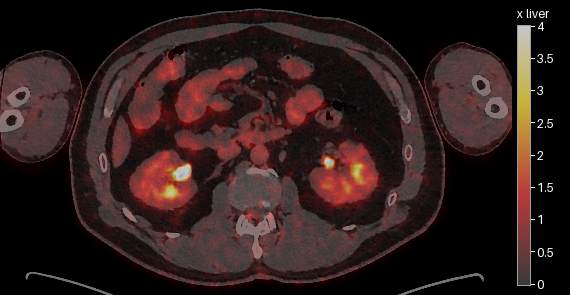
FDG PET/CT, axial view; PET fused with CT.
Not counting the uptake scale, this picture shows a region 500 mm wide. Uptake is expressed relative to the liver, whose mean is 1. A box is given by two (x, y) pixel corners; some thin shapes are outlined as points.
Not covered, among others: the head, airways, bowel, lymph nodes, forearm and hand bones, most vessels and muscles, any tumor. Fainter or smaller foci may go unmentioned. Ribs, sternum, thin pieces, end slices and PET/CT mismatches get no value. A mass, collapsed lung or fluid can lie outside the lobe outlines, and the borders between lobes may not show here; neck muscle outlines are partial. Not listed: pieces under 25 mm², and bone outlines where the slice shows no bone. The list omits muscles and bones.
Abdomen.
The left kidney is at (310, 142)-(377, 202), mean uptake 1.4 times the liver's. Right kidney, (129, 151)-(195, 208), mean uptake 1.4 times the liver's. Liver: (112, 117)-(129, 165). Pancreas, (204, 126)-(237, 147), mean uptake 0.3 times the liver's. Aorta, (250, 145)-(269, 164), mean uptake 0.9 times the liver's. Inferior vena cava (218, 142)-(240, 159): mean uptake 0.8 times the liver's.
On PET there is increased uptake at (324, 156)-(334, 168), (346, 185)-(349, 191) and (351, 163)-(363, 183), in or next to the left kidney (highest among them: peak over 4 x liver, where the scale ends). On PET there is increased uptake at (161, 184)-(178, 198) and (168, 164)-(191, 180), in or next to the right kidney (brightest of these: peak over 4 x liver, where the scale ends).